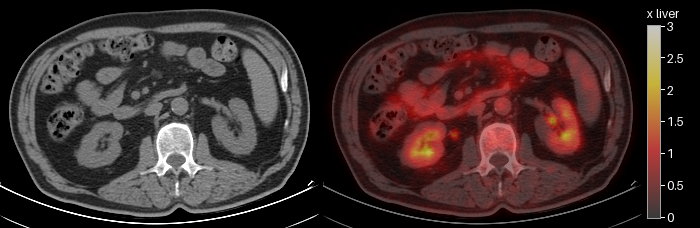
[18F]FDG PET/CT, axial view; left: CT; right: fused PET/CT.
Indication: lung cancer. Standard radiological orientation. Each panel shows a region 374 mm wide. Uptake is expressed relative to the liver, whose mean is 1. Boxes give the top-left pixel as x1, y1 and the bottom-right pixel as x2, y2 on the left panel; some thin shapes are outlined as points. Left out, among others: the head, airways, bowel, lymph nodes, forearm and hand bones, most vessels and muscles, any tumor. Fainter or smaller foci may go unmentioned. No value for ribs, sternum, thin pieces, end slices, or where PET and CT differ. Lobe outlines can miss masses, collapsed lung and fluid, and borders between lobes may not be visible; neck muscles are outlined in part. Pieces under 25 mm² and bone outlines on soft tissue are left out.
Abdomen.
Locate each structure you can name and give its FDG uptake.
Left kidney x1=212 y1=98 x2=256 y2=154: mean uptake 1.1 times the liver's. Right kidney, x1=76 y1=122 x2=123 y2=167, mean uptake 1.2 times the liver's. Spleen x1=243 y1=49 x2=278 y2=123: mean uptake 0.5 times the liver's. The aorta is at x1=171 y1=97 x2=188 y2=114, mean uptake 0.9 times the liver's. The inferior vena cava is at x1=144 y1=102 x2=161 y2=115. Left deep back muscles, x1=183 y1=169 x2=251 y2=203, mean uptake 0.3 times the liver's. Right deep back muscles, x1=105 y1=176 x2=172 y2=206, mean uptake 0.3 times the liver's. Left psoas: x1=197 y1=135 x2=210 y2=160. Right psoas, x1=140 y1=138 x2=154 y2=165, mean uptake 0.3 times the liver's. The vertebra is at x1=142 y1=123 x2=204 y2=176, mean uptake 0.9 times the liver's. Left rib at x1=282 y1=73 x2=287 y2=89.
On PET there is increased uptake at x1=99 y1=148 x2=107 y2=154, in or next to the right kidney (peak uptake 2.5 times the liver's mean).